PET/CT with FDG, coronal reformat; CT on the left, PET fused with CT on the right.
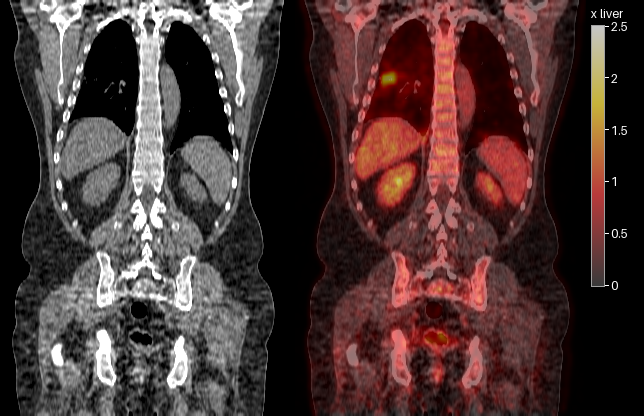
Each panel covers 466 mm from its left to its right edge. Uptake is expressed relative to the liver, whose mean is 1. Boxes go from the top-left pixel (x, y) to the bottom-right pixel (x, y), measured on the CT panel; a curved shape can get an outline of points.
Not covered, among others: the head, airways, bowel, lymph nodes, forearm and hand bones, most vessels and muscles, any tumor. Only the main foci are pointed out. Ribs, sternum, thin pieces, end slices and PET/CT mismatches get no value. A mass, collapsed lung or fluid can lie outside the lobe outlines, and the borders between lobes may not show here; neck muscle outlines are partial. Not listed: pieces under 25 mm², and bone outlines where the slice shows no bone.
The plane lies in the back part of the trunk.
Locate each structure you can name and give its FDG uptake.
Outlined structures:
- Left kidney: (180, 172) to (206, 202); mean uptake 1.1 times the liver's
- Right kidney: (83, 163) to (119, 205); mean uptake 1.3 times the liver's
- Liver: (60, 119) to (125, 180); mean uptake on this slice 1.1 times the whole liver's mean
- Left lower lobe: (165, 28) to (232, 152); mean uptake 0.2 times the liver's
- Right lower lobe: (70, 22) to (137, 133); mean uptake 0.5 times the liver's away from the focus
- Left upper lobe: (170, 22) to (187, 33)
- Right upper lobe: (96, 19) to (119, 40) and (128, 31) to (134, 43) and (121, 22) to (125, 24)
- Spleen: (181, 134) to (231, 205); mean uptake 0.8 times the liver's
- Aorta: (160, 63) to (180, 127); mean uptake 0.7 times the liver's
- Left deep back muscles: (155, 228) to (187, 259) and (153, 0) to (166, 8); mean uptake 0.3 times the liver's
- Right deep back muscles: (110, 231) to (138, 265) and (127, 0) to (140, 8); mean uptake 0.2 times the liver's
- Left gluteus maximus: (208, 316) to (242, 368) and (212, 388) to (225, 409); mean uptake 0.3 times the liver's
- Right gluteus maximus: (40, 291) to (61, 346); mean uptake 0.3 times the liver's
- Left gluteus medius: (192, 263) to (223, 318); mean uptake 0.2 times the liver's
- Right gluteus medius: (53, 256) to (99, 321); mean uptake 0.3 times the liver's
- Right psoas: (117, 181) to (129, 218)
- Left ilium: (175, 256) to (195, 309); mean uptake 0.9 times the liver's
- Left hip bone: (167, 338) to (187, 387); mean uptake 0.6 times the liver's
- Right hip bone: (96, 328) to (115, 384); mean uptake 0.7 times the liver's
- Right ilium: (97, 253) to (113, 306); mean uptake 0.8 times the liver's
- Sacrum: (130, 269) to (175, 302) and (111, 269) to (137, 299); mean uptake 0.8 times the liver's
- Left clavicle: (207, 0) to (212, 2)
- Right clavicle: (73, 0) to (84, 5)
- Right femur: (52, 344) to (62, 365)
- Left humerus: (232, 0) to (252, 12); mean uptake 0.1 times the liver's
- Right humerus: (40, 0) to (55, 15)
- Left scapula: outline (213, 0) (216, 0) (217, 3) (231, 3) (236, 12) (241, 13) (239, 24) (236, 24) (234, 28) (235, 37) (239, 41) (242, 53) (239, 77) (243, 93) (240, 105) (236, 102) (239, 84) (237, 83) (237, 63) (235, 50) (232, 46) (232, 38) (227, 28) (210, 15) (210, 3); mean uptake 0.5 times the liver's
- Right scapula: outline (60, 3) (79, 3) (80, 6) (79, 18) (71, 22) (64, 31) (62, 38) (62, 83) (58, 90) (63, 102) (59, 102) (58, 96) (58, 84) (61, 77) (59, 31) (54, 22) (51, 21) (51, 16) (55, 12) (56, 6) (59, 6); mean uptake 0.6 times the liver's
- Vertebrae (parts of 17 levels): (138, 3) to (154, 12) and (128, 9) to (143, 21) and (152, 9) to (170, 21) and (139, 22) to (160, 40) and (139, 41) to (160, 55) and (140, 56) to (159, 68) and (140, 69) to (157, 80) and (139, 81) to (158, 96) and (138, 97) to (160, 108) and (138, 113) to (160, 124) and (136, 125) to (162, 140) and (134, 141) to (162, 159) and (132, 160) to (163, 177) and (133, 178) to (162, 196) and (131, 200) to (145, 227) and (150, 200) to (165, 224) and (133, 216) to (138, 227) and (158, 216) to (162, 227) and (114, 222) to (121, 227) and (172, 222) to (178, 230) and (141, 225) to (151, 240) and (142, 244) to (151, 255) and (130, 256) to (154, 268); mean uptake 1.0 times the liver's
- Right ribs: (115, 9) to (127, 18) and (97, 19) to (109, 30) and (132, 25) to (138, 30) and (136, 38) to (138, 43) and (84, 44) to (89, 52) and (76, 66) to (82, 74) and (73, 81) to (79, 90) and (67, 97) to (74, 105) and (63, 113) to (69, 121) and (57, 131) to (61, 140) and (54, 153) to (58, 162) and (56, 178) to (60, 190) and (62, 203) to (66, 209) and (73, 222) to (76, 224)
- Left ribs: (173, 9) to (191, 21) and (161, 22) to (169, 30) and (204, 34) to (209, 43) and (161, 38) to (163, 46) and (212, 53) to (218, 62) and (215, 69) to (222, 80) and (219, 88) to (226, 96) and (224, 103) to (230, 115) and (229, 125) to (233, 133) and (233, 150) to (237, 159) and (232, 178) to (236, 187) and (226, 200) to (229, 209)
There is a focus of increased uptake at the edge of the right lower lobe (peak uptake 2.0 times the liver's mean), at (86, 72) to (99, 83).